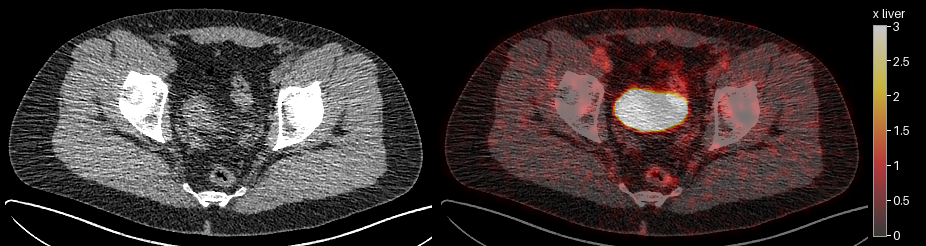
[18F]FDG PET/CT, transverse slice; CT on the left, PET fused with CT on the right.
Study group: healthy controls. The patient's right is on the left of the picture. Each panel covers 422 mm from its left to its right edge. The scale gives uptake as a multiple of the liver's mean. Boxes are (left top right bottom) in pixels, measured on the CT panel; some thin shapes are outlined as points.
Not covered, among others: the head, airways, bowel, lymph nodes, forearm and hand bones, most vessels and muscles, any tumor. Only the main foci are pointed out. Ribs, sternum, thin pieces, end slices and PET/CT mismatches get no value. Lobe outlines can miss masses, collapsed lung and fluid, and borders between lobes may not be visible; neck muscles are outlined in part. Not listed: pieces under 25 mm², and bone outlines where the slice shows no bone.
The slice passes through the pelvis.
[{"structure": "bladder", "location": "(183 96 210 124)", "uptake": "peak above the display maximum of 3 x liver"}, {"structure": "left external iliac or femoral artery", "location": "(281 60 291 70)"}, {"structure": "right external iliac or femoral artery", "location": "(159 48 168 57)"}, {"structure": "left external iliac or femoral vein", "location": "(270 66 283 84)"}, {"structure": "right external iliac or femoral vein", "location": "(166 55 177 71)"}, {"structure": "left gluteus maximus", "location": "(238 137 383 211)", "uptake": "about 0.2 x liver"}, {"structure": "right gluteus maximus", "location": "(58 118 185 205)", "uptake": "about 0.2 x liver"}, {"structure": "left gluteus medius", "location": "(332 69 378 145)", "uptake": "about 0.3 x liver"}, {"structure": "right gluteus medius", "location": "(59 58 100 128)", "uptake": "about 0.3 x liver"}, {"structure": "left gluteus minimus", "location": "(316 83 340 137)", "uptake": "about 0.4 x liver"}, {"structure": "right gluteus minimus", "location": "(98 77 126 124)", "uptake": "about 0.3 x liver"}, {"structure": "left iliopsoas muscle", "location": "(284 49 333 84)", "uptake": "about 0.3 x liver"}, {"structure": "right iliopsoas muscle", "location": "(116 35 165 74)", "uptake": "about 0.3 x liver"}, {"structure": "left iliac bone and acetabulum", "location": "(273 80 323 150)", "uptake": "about 0.3 x liver"}, {"structure": "right iliac bone and acetabulum", "location": "(119 69 168 142)", "uptake": "about 0.3 x liver"}, {"structure": "sacrum", "location": "outline 184,183 196,194 214,191 234,195 241,188 245,188 245,193 232,196 225,205 219,205 218,201 209,201 208,205 202,205 194,194 184,190", "uptake": "about 0.2 x liver"}]
Increased uptake in or close to the bladder lies at (178 88 251 131); peak above the display maximum of 3 x liver. The bladder's area of uptake on PET is larger than its outline on the CT.